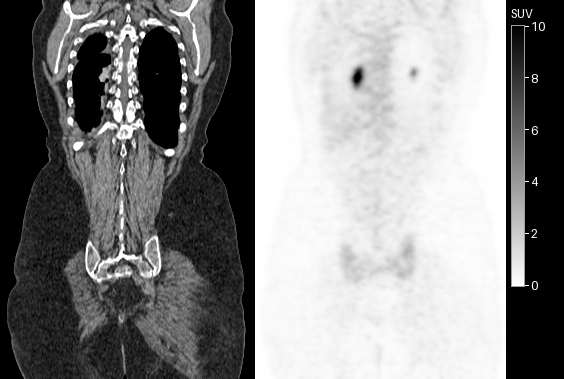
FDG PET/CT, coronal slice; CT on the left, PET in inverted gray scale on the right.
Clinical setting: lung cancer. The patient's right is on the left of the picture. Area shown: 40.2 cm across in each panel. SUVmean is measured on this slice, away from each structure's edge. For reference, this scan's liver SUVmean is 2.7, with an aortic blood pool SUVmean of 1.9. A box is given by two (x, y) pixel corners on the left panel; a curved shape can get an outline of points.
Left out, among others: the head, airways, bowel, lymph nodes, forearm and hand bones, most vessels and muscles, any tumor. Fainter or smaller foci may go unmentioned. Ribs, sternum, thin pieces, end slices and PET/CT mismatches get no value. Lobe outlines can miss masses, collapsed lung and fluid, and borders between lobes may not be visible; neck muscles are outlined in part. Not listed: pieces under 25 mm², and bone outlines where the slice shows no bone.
The plane lies in the back part of the trunk.
[{"structure": "lower lobe of the left lung", "location": "(138, 30)-(181, 145)", "uptake": "mean SUV 0.6, well below the liver"}, {"structure": "lower lobe of the right lung", "location": "(72, 49)-(110, 130)", "uptake": "mean SUV 1.0, well below the liver"}, {"structure": "upper lobe of the left lung", "location": "outline (157, 26) (160, 26) (170, 34) (176, 45) (176, 50) (169, 48) (167, 41) (155, 31)"}, {"structure": "upper lobe of the right lung", "location": "(77, 34)-(106, 55)", "uptake": "mean SUV 0.8, well below the liver"}, {"structure": "left paraspinal muscles", "location": "(125, 137)-(161, 250) and (131, 2)-(147, 23)", "uptake": "mean SUV 0.8"}, {"structure": "right paraspinal muscles", "location": "(79, 133)-(119, 256) and (107, 4)-(125, 27)", "uptake": "mean SUV 0.9"}, {"structure": "left gluteus maximus", "location": "(138, 251)-(201, 372)", "uptake": "mean SUV 0.6"}, {"structure": "right gluteus maximus", "location": "(65, 250)-(104, 335)", "uptake": "mean SUV 0.6"}, {"structure": "left iliac bone", "location": "(144, 235)-(160, 275)", "uptake": "mean SUV 2.3"}, {"structure": "right iliac bone", "location": "(85, 240)-(98, 277)", "uptake": "mean SUV 2.1"}, {"structure": "sacrum", "location": "outline (122, 244) (123, 250) (121, 252) (125, 255) (131, 255) (132, 253) (135, 257) (140, 255) (143, 262) (151, 268) (151, 275) (143, 277) (140, 268) (134, 262) (121, 256) (116, 264) (129, 266) (131, 270) (129, 275) (128, 273) (117, 277) (113, 275) (117, 265) (114, 262) (106, 268) (106, 273) (109, 274) (109, 277) (100, 280) (94, 279) (98, 265) (108, 257) (111, 259) (116, 257)", "uptake": "mean SUV 1.9"}, {"structure": "left scapula", "location": "outline (192, 0) (197, 0) (194, 7) (190, 9) (189, 13) (190, 22) (194, 24) (195, 37) (199, 49) (198, 51) (199, 54) (198, 70) (196, 74) (195, 69) (197, 65) (197, 51) (196, 50) (196, 45) (193, 40) (193, 26) (189, 22) (186, 16) (177, 16) (174, 12) (171, 12) (169, 10) (169, 9) (172, 9) (173, 11) (185, 11) (189, 7)"}, {"structure": "right scapula", "location": "outline (65, 2) (67, 2) (74, 15) (84, 15) (89, 11) (90, 14) (84, 18) (74, 18) (71, 21) (68, 33) (62, 39) (55, 70) (58, 49) (63, 34) (69, 25) (69, 17) (63, 7)"}, {"structure": "vertebrae (parts of 16 levels)", "location": "(126, 4)-(129, 10) and (126, 15)-(129, 22) and (110, 21)-(114, 25) and (138, 21)-(145, 27) and (120, 24)-(135, 33) and (114, 34)-(124, 42) and (129, 34)-(137, 40) and (118, 47)-(121, 59) and (129, 49)-(133, 61) and (116, 62)-(123, 72) and (126, 62)-(132, 74) and (117, 75)-(120, 83) and (129, 77)-(131, 85) and (115, 90)-(119, 97) and (129, 90)-(130, 97) and (111, 99)-(121, 121) and (126, 101)-(134, 121) and (110, 122)-(137, 138) and (112, 137)-(114, 143) and (131, 139)-(135, 145) and (120, 144)-(125, 157) and (120, 165)-(123, 173) and (120, 182)-(123, 192) and (119, 201)-(121, 213) and (121, 218)-(123, 228) and (119, 233)-(121, 239)", "uptake": "mean SUV 2.1"}, {"structure": "right ribs", "location": "(79, 21)-(107, 31) and (106, 32)-(112, 37) and (74, 39)-(81, 44) and (113, 43)-(117, 52) and (70, 51)-(75, 57) and (114, 58)-(117, 67) and (67, 64)-(72, 72) and (113, 71)-(116, 80) and (67, 81)-(70, 89) and (110, 86)-(115, 93) and (67, 98)-(71, 106) and (107, 101)-(112, 108) and (67, 118)-(71, 125) and (99, 122)-(109, 132) and (73, 143)-(81, 149)"}, {"structure": "left ribs", "location": "(148, 19)-(159, 25) and (171, 26)-(179, 35) and (139, 32)-(143, 37) and (178, 43)-(182, 50) and (133, 45)-(137, 53) and (180, 58)-(184, 65) and (133, 58)-(135, 67) and (132, 71)-(135, 80) and (182, 73)-(187, 80) and (132, 86)-(137, 95) and (181, 88)-(185, 95) and (135, 101)-(139, 108) and (180, 103)-(184, 112) and (136, 118)-(142, 127) and (181, 124)-(184, 132) and (166, 150)-(173, 155)"}]
Focal uptake in the right lung field, in or next to the lower lobe of the right lung, at (96, 66)-(109, 87): peak above the display maximum of SUV 10. A focus of increased uptake lies in the left lung field, in or next to the lower lobe of the left lung, at (157, 69)-(159, 74); SUV up to 4.7 here.